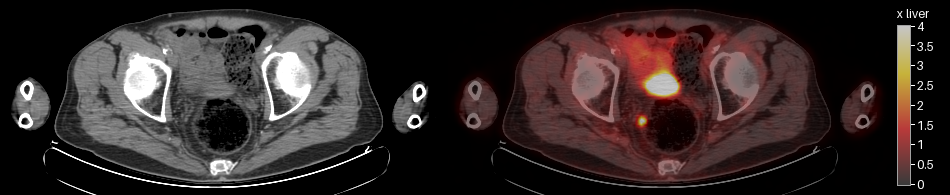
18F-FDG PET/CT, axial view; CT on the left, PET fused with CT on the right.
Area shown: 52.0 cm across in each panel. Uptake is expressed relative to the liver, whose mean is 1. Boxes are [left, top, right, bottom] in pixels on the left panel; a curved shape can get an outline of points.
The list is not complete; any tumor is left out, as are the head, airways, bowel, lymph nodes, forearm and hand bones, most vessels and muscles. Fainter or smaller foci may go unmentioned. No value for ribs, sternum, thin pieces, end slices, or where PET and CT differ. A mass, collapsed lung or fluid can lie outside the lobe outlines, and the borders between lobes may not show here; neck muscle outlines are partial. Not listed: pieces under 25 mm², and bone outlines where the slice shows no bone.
Pelvic level.
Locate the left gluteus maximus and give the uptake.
Outline 353,108 355,123 349,133 305,145 261,166 242,167 249,157 285,133; mean uptake 0.2 times the liver's.
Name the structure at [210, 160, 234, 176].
Sacrum.
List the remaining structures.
Right gluteus maximus: outline 84,110 114,119 142,132 194,159 200,170 191,172 157,161 133,149 95,138 82,125; mean uptake 0.3 times the liver's
Left femur: [279, 64, 308, 92]
Left external iliac or femoral artery: [262, 39, 272, 52]
Right external iliac or femoral artery: [163, 47, 170, 56]
Right ilium and acetabulum: [125, 54, 170, 121]; mean uptake 0.4 times the liver's
Left iliopsoas: [275, 29, 319, 52]; mean uptake 0.4 times the liver's
Left gluteus minimus: [305, 53, 336, 108]; mean uptake 0.3 times the liver's
Left external iliac or femoral vein: [255, 48, 264, 63]
Right iliopsoas: [120, 33, 161, 59]; mean uptake 0.5 times the liver's
Right gluteus minimus: [101, 54, 132, 109]; mean uptake 0.4 times the liver's
Left ilium and acetabulum: [262, 52, 310, 120]; mean uptake 0.3 times the liver's
Right femur: [135, 78, 142, 83]
Right gluteus medius: [75, 54, 108, 114]; mean uptake 0.4 times the liver's
Left gluteus medius: [321, 59, 355, 114]; mean uptake 0.3 times the liver's
Right external iliac or femoral vein: [168, 53, 176, 66]
There is increased uptake outside the named organs at [190, 116, 198, 125] (peak above 4 times the liver's mean, the top of the scale). Uptake is also increased at [194, 67, 231, 96] (peak above 4 times the liver's mean, the top of the scale).